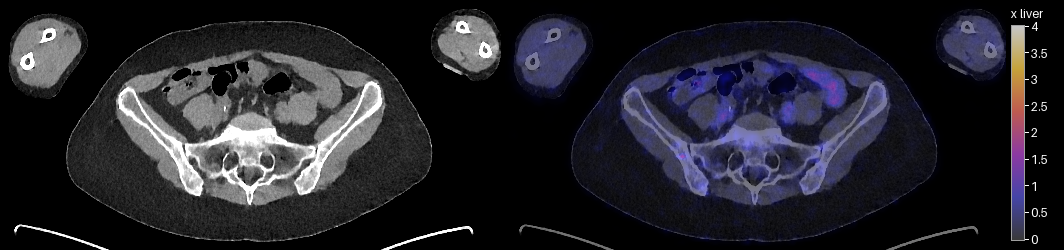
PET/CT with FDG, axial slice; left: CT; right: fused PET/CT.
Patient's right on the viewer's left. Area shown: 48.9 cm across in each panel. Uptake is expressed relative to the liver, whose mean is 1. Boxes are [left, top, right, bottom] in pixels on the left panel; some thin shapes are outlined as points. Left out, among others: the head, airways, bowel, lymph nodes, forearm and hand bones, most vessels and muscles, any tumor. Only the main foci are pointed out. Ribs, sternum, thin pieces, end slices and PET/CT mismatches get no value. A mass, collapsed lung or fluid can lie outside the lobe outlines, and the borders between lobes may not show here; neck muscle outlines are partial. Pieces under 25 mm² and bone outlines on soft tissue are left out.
The slice passes through the pelvis.
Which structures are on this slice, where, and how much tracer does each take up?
Structures:
Left iliac artery: [280, 102, 285, 109]
Right iliac artery: [215, 101, 226, 109]
Left iliac vein: [275, 110, 289, 123]
Right iliac vein: [212, 110, 225, 124]
Left deep back muscles: [257, 185, 289, 201]; mean uptake 0.3 times the liver's
Right deep back muscles: [207, 181, 243, 201]; mean uptake 0.2 times the liver's
Left gluteus maximus: [323, 168, 342, 183]
Right gluteus maximus: [156, 165, 177, 184]
Left gluteus medius: outline 377,111 380,120 373,135 340,169 324,175 330,154; mean uptake 0.2 times the liver's
Right gluteus medius: outline 120,114 142,127 169,154 176,165 176,173 161,166 132,140 121,124; mean uptake 0.2 times the liver's
Left psoas: [286, 94, 316, 123]; mean uptake 0.3 times the liver's
Left iliacus: outline 357,96 356,107 345,123 323,138 317,138 315,134 318,127 327,117 337,113; mean uptake 0.2 times the liver's
Right psoas: [184, 96, 214, 126]; mean uptake 0.2 times the liver's
Right iliacus: outline 146,105 159,114 178,133 182,134 182,138 172,135 158,126 147,112
Left ilium: outline 367,80 379,84 381,103 333,147 323,162 315,188 307,194 299,194 294,182 316,157 316,147 353,114; mean uptake 0.4 times the liver's
Right ilium: outline 127,84 134,86 138,100 152,122 183,144 186,160 203,182 200,195 185,191 170,153 151,132 119,108 119,90; mean uptake 0.4 times the liver's
Sacrum: [185, 126, 315, 204]; mean uptake 0.4 times the liver's